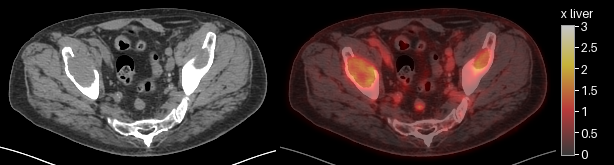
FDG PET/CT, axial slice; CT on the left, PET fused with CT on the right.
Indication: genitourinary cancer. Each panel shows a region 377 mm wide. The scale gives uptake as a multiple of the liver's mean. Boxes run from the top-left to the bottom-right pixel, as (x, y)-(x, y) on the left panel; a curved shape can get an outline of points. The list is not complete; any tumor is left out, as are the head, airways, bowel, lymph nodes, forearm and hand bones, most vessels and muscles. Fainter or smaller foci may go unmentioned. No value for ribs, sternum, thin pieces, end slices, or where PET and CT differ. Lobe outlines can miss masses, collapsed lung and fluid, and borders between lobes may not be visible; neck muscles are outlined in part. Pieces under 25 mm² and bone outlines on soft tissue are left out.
Pelvis.
| Structure | Location | Uptake |
|---|---|---|
| left iliac artery | (165, 47)-(171, 55) | - |
| right iliac artery | (89, 38)-(100, 45) | - |
| left iliac vein | (166, 57)-(173, 70) | - |
| right iliac vein | (100, 45)-(111, 65) | - |
| left deep back muscles | (157, 134)-(165, 141) | - |
| right deep back muscles | (130, 138)-(142, 144) | - |
| left gluteus maximus | outline (233, 96) (240, 96) (241, 100) (235, 109) (225, 116) (191, 135) (181, 137) (177, 134) (182, 126) (200, 112) | mean uptake 0.2 times the liver's |
| right gluteus maximus | outline (33, 97) (97, 119) (113, 131) (118, 139) (117, 143) (107, 143) (40, 113) (32, 103) | mean uptake 0.2 times the liver's |
| left gluteus medius | (197, 40)-(246, 103) | mean uptake 0.3 times the liver's |
| right gluteus medius | (25, 56)-(65, 101) | mean uptake 0.3 times the liver's |
| left gluteus minimus | outline (222, 37) (227, 37) (232, 42) (227, 60) (224, 67) (212, 79) (205, 82) (204, 76) (216, 60) (217, 45) | mean uptake 0.2 times the liver's |
| right gluteus minimus | outline (49, 51) (55, 54) (63, 75) (78, 89) (80, 94) (64, 88) (45, 70) (44, 62) | mean uptake 0.3 times the liver's |
| left iliopsoas | (174, 23)-(215, 62) | mean uptake 0.3 times the liver's |
| right iliopsoas | (59, 37)-(99, 69) | mean uptake 0.6 times the liver's |
| left ilium | outline (209, 32) (215, 34) (213, 60) (187, 99) (184, 115) (179, 121) (176, 107) (181, 102) (184, 92) (182, 70) (188, 61) (202, 52) | mean uptake 1.0 times the liver's |
| right ilium | (62, 47)-(97, 99) | mean uptake 1.2 times the liver's |
| sacrum | outline (173, 110) (178, 121) (153, 135) (148, 146) (141, 137) (122, 134) (113, 126) (114, 119) (127, 124) (151, 118) (161, 121) | mean uptake 0.4 times the liver's |